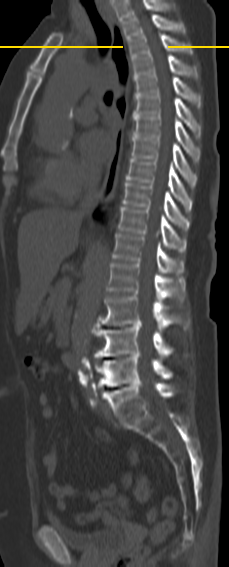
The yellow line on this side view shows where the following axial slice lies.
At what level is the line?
The slice is at T3.
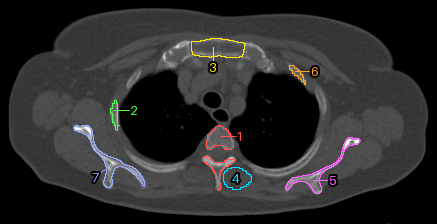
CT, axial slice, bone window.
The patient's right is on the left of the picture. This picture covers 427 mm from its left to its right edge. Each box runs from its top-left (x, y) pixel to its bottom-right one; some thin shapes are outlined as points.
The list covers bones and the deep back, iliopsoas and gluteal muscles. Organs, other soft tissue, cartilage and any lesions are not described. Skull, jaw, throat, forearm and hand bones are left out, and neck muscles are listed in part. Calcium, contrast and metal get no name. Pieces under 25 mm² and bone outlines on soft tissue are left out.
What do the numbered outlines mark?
1: T3 vertebra
2: right 3rd rib
3: sternum
4: left deep back muscles
5: left scapula
6: left 2nd rib
7: right scapula
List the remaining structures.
Left 1st rib: (243, 43) to (274, 72)
Left 3rd rib: (315, 88) to (325, 115)
Left 4th rib: outline (318, 139) (319, 144) (311, 158) (293, 172) (276, 176) (264, 175) (252, 167) (267, 170) (290, 167) (305, 156)
Right 1st rib: (157, 41) to (191, 70)
Right 2nd rib: (126, 70) to (140, 89)
Right 4th rib: outline (127, 153) (152, 165) (173, 165) (174, 163) (182, 163) (183, 165) (179, 169) (157, 172) (141, 166)
Left clavicle: (236, 60) to (243, 69)
Right clavicle: (192, 58) to (201, 65)
Right deep back muscles: (183, 165) to (213, 187)